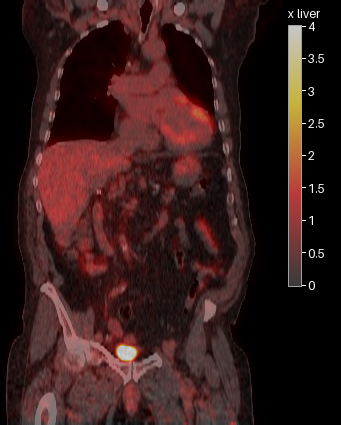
FDG PET/CT, coronal reformat; PET fused with CT.
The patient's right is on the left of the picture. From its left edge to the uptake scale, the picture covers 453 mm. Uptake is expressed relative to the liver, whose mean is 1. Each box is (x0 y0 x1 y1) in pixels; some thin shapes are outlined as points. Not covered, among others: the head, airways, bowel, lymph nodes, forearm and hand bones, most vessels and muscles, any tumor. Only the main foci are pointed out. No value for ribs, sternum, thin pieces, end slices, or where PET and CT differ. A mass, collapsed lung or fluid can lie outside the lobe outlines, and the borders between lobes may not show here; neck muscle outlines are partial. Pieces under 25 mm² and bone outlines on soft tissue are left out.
The plane lies in the middle of the trunk.
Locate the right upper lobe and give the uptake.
At (61 22 124 90); mean uptake 0.2 times the liver's.
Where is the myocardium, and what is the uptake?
Outline 177,103 194,103 204,112 210,122 212,131 212,140 205,149 200,149 199,152 175,152 174,149 168,149 163,143 161,131 169,137 170,141 178,144 179,147 199,147 206,140 206,128 197,112 189,111 188,108 176,108; mean uptake 1.0 times the liver's.
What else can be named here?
Left external iliac or femoral artery: (170 341 176 349)
Right clavicle: (97 0 106 8)
Portal and splenic vein: (152 191 157 196)
Right external iliac artery: (106 337 110 340)
Left iliopsoas: (184 309 205 374); mean uptake 0.2 times the liver's
Right atrium: (119 119 154 146); mean uptake 0.6 times the liver's
Right external iliac or femoral vein: (95 334 101 343)
Right ribs: (97 22 106 27) and (81 31 87 36) and (66 50 71 55) and (58 69 62 77) and (55 91 58 99) and (49 112 54 121) and (45 131 49 143) and (37 153 41 165) and (34 178 36 186) and (36 200 41 208)
Left pubic bone: (133 356 161 380); mean uptake 0.5 times the liver's
Left clavicle: (175 3 183 15)
Right thyroid lobe: (132 3 138 15)
Right iliac artery: (110 284 125 296)
Right gluteus minimus: (46 297 58 346); mean uptake 0.4 times the liver's
Right iliopsoas: (63 303 92 340) and (57 372 69 390); mean uptake 0.5 times the liver's
Left external iliac or femoral vein: (162 341 173 358)
Pancreas: (162 187 175 202); mean uptake 0.4 times the liver's
Left atrium: (129 97 172 124); mean uptake 0.9 times the liver's
Right ilium, acetabulum and pubic bone: outline 48,281 49,284 52,284 53,290 66,312 72,330 77,337 80,337 81,341 93,341 94,344 103,347 110,356 118,359 119,362 130,362 130,377 126,383 124,383 122,375 115,368 111,368 108,361 99,361 98,365 90,365 85,355 81,355 76,349 68,349 55,303 44,290 40,290 42,284 47,284; mean uptake 0.7 times the liver's
Left ribs: (176 25 188 33) and (195 37 200 46) and (208 59 213 65) and (212 78 215 86) and (214 100 217 111) and (219 122 223 130) and (223 144 228 152) and (227 169 231 180) and (227 194 232 202)
Right middle lobe: (54 87 113 127); mean uptake 0.2 times the liver's
Aorta: (142 41 164 58) and (119 234 128 255); mean uptake 0.7 times the liver's
Right femur: (35 394 55 424) and (64 347 85 368); mean uptake 0.5 times the liver's
Right lower lobe: (48 125 111 143); mean uptake 0.3 times the liver's
Right gluteus medius: (31 306 47 346); mean uptake 0.3 times the liver's
Left ventricle: (160 109 205 146); mean uptake 1.0 times the liver's
Urinary bladder: (116 344 138 358); peak above 4 times the liver's mean, the top of the scale
Left ilium: (205 300 215 321); mean uptake 0.5 times the liver's
Stomach: (173 159 201 186); mean uptake 0.8 times the liver's
Inferior vena cava: (111 137 134 155); mean uptake 0.7 times the liver's
Liver: (39 141 130 246) and (135 156 140 158) and (151 156 156 158); mean uptake on this slice 1.0 times the whole liver's mean
Left upper lobe: (162 25 213 111); mean uptake 0.2 times the liver's
Pulmonary artery: (116 66 168 93); mean uptake 0.8 times the liver's
Left thyroid lobe: (153 0 161 15)